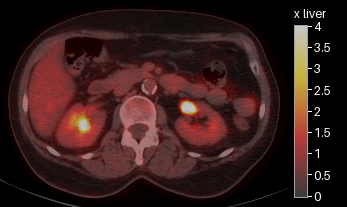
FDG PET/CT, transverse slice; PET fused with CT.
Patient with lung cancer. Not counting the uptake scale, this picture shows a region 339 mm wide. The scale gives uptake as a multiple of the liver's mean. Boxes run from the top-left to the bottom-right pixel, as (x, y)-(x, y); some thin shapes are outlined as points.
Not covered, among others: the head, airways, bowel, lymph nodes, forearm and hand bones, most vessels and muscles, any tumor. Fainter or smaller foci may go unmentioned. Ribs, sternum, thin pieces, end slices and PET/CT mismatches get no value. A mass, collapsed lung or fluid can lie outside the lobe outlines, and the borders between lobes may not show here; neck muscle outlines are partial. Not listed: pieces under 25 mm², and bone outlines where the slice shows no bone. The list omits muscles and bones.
Abdominal level.
Left kidney (175, 102)-(226, 145): mean uptake 1.1 times the liver's. Right kidney, (57, 103)-(106, 147), mean uptake 1.3 times the liver's. The liver is at (29, 42)-(75, 137), here 1.0 times the whole liver's mean. Pancreas (107, 69)-(142, 87): mean uptake 0.7 times the liver's. The aorta is at (141, 79)-(156, 93). Inferior vena cava at (114, 84)-(130, 95).
Increased uptake in or close to the left kidney lies at (181, 101)-(196, 113); peak above 4 times the liver's mean, the top of the scale. Increased uptake in or close to the right kidney lies at (71, 114)-(90, 133); peak above 4 times the liver's mean, the top of the scale.